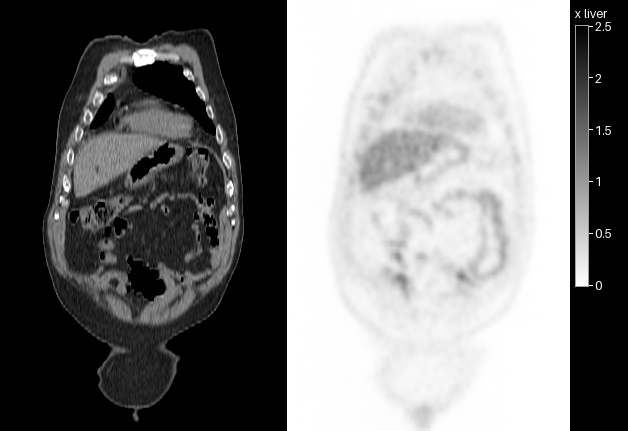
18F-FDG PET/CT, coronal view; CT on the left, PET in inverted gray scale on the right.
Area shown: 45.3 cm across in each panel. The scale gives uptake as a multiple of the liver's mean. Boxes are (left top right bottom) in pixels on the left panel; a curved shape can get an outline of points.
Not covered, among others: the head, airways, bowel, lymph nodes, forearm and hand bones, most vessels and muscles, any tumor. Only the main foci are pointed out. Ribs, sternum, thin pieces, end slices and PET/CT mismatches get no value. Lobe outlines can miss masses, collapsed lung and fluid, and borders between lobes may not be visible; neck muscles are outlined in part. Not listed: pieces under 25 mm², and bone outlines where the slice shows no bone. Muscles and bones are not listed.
The plane lies in the front part of the trunk.
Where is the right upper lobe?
At (107 94 111 99).
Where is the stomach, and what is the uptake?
At (125 144 183 190); mean uptake 0.4 times the liver's.
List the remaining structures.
Left upper lobe: outline 153,62 168,62 169,66 175,66 176,69 179,66 182,69 183,77 187,81 191,81 196,96 204,103 206,115 209,121 212,122 215,133 212,130 205,130 199,119 182,102 172,102 171,99 164,99 158,93 150,93 149,90 144,90 143,86 139,86 133,80 133,75 136,74 137,69 142,69 143,66 152,66; mean uptake 0.2 times the liver's
Liver: (73 134 163 196); here 0.9 times the whole liver's mean
Right middle lobe: (90 97 113 127)
Right ventricle: (125 100 184 136); mean uptake 0.6 times the liver's
Myocardium: (177 116 192 133)